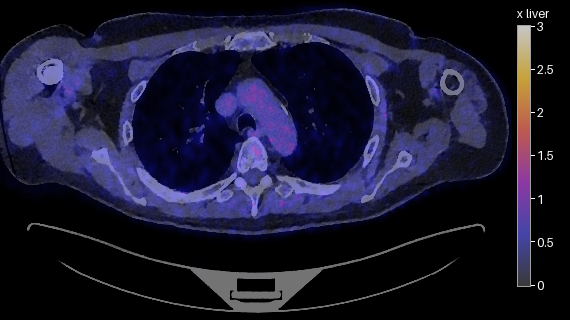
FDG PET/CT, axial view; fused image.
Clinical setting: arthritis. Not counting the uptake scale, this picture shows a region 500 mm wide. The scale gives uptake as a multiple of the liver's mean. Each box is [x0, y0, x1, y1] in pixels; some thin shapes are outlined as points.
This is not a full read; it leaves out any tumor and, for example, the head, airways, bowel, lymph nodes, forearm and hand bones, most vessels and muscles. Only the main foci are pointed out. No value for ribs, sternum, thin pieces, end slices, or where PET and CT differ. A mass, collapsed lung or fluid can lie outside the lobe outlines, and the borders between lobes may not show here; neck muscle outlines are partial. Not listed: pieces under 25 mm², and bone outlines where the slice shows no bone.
Thoracic level.
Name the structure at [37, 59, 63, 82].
Right humerus, about 0.4 x liver.
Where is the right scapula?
Outline 103,148 108,152 112,168 122,178 129,193 133,197 143,198 145,204 136,202 126,193 120,178 110,170 108,165 96,161 92,154 93,151.
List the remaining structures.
Left paraspinal muscles: [261, 190, 299, 213]; about 0.6 x liver
Left scapula: outline 402,151 406,151 412,157 409,165 396,168 388,173 374,197 369,200 362,200 364,195 370,195 375,191 385,174 396,164
Sternum: [226, 32, 275, 49]
Upper lobe of the left lung: [252, 42, 374, 154]; about 0.1 x liver
Right paraspinal muscles: [214, 192, 250, 214]; about 0.5 x liver
Left humerus: [441, 68, 464, 95]; about 0.2 x liver
Aorta: [236, 77, 297, 154]; about 0.7 x liver
Left ribs: [304, 33, 328, 43] and [366, 75, 379, 103] and [363, 135, 377, 166] and [283, 177, 340, 194]
Upper lobe of the right lung: [132, 49, 240, 165]; about 0.2 x liver
Lower lobe of the right lung: [146, 151, 232, 191]; about 0.2 x liver
Lower lobe of the left lung: [282, 146, 363, 182]; about 0.2 x liver
Right ribs: [174, 41, 197, 54] and [131, 81, 145, 100] and [123, 121, 131, 143] and outline 137,167 176,193 192,193 226,180 234,173 236,175 212,198 175,202 164,199 147,186
Vertebrae (parts of two levels): [236, 139, 268, 173] and [261, 175, 271, 184] and [235, 177, 244, 187] and [275, 185, 292, 197] and [245, 188, 264, 216] and [216, 189, 234, 202]; about 0.6 x liver